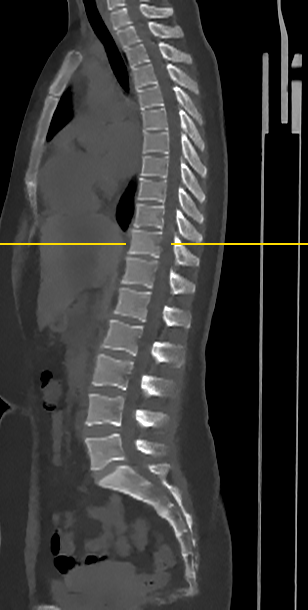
Sagittal CT along the spine; the yellow line, broken over the vertebra, marks the level of the next picture.
The slice is at T11.
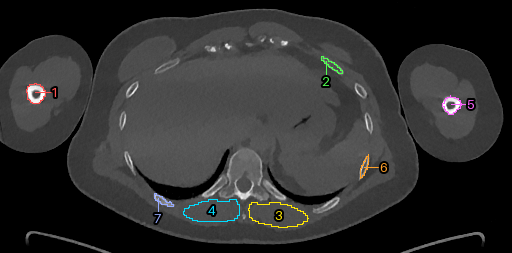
CT, axial slice, bone window.
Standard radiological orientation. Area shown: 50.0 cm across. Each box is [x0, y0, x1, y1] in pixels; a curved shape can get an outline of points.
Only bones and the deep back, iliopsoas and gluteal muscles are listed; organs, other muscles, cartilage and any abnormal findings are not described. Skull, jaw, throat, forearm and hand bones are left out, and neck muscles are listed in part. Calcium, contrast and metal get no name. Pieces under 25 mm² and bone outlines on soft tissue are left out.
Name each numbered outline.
1: right humerus
2: left 6th rib
3: left deep back muscles
4: right deep back muscles
5: left humerus
6: left 9th rib
7: right 10th rib
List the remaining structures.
T11 vertebra: [218, 149, 268, 200]
Left 7th rib: [355, 82, 367, 97]
Left 8th rib: [365, 111, 371, 132]
Left 10th rib: [314, 198, 339, 212]
Left 11th rib: [263, 181, 286, 200]
Right 6th rib: [155, 58, 179, 73]
Right 7th rib: [126, 81, 137, 97]
Right 8th rib: [120, 111, 125, 129]
Right 9th rib: [124, 151, 134, 174]
Right 11th rib: [201, 176, 226, 197]